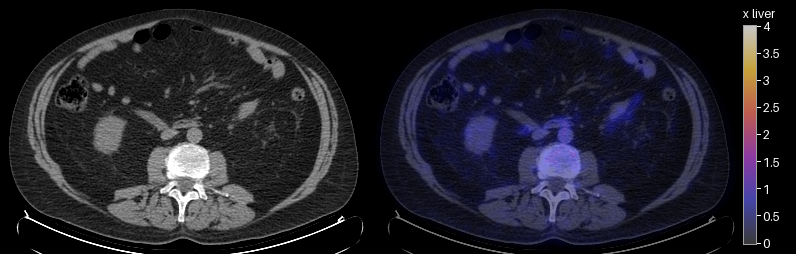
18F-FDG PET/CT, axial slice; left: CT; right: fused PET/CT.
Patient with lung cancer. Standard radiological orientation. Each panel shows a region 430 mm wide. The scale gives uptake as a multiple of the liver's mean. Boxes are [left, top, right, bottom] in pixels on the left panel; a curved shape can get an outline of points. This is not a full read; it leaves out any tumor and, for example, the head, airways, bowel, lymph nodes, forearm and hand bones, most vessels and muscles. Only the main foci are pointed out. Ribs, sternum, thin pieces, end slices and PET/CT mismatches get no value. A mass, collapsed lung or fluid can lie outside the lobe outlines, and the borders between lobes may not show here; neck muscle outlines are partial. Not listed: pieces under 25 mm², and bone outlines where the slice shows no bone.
The slice passes through the abdomen.
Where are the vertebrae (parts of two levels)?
At [168, 147, 208, 177] and [160, 182, 175, 192] and [194, 183, 206, 198] and outline 173,189 177,190 183,197 190,192 197,194 197,198 192,198 185,204 182,221 178,220 179,204 170,195.
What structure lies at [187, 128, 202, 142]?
Aorta.
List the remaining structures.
Right kidney: [93, 116, 124, 152]
Left psoas: [210, 152, 225, 184]; mean uptake 0.3 times the liver's
Left deep back muscles: [188, 196, 249, 228]; mean uptake 0.3 times the liver's
Right deep back muscles: [113, 194, 174, 227]; mean uptake 0.3 times the liver's
Inferior vena cava: [161, 129, 177, 139]
Right psoas: [148, 148, 164, 181]; mean uptake 0.3 times the liver's